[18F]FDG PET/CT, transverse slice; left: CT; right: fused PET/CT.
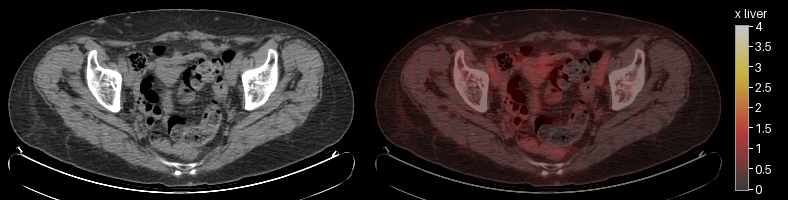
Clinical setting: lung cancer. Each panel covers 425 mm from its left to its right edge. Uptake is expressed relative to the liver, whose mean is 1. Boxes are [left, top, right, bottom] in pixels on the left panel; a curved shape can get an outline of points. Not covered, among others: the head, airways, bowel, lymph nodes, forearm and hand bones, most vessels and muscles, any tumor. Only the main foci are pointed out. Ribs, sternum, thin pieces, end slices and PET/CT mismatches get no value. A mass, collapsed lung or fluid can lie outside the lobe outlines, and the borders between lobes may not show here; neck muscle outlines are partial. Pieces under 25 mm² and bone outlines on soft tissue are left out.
Pelvis.
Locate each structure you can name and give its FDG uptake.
| Structure | Location | Uptake |
|---|---|---|
| left external iliac or femoral artery | [233, 53, 242, 64] | - |
| right external iliac or femoral artery | [119, 58, 125, 67] | - |
| left external iliac vein | [226, 64, 237, 84] | - |
| right external iliac vein | [125, 71, 132, 85] | - |
| left gluteus maximus | outline 307,101 312,102 312,108 300,124 266,140 233,162 209,166 223,148 258,122 292,105 | mean uptake 0.2 times the liver's |
| right gluteus maximus | outline 56,108 72,109 120,132 138,148 153,155 161,168 153,169 132,163 98,148 74,133 58,115 | mean uptake 0.3 times the liver's |
| left gluteus medius | [269, 47, 319, 110] | mean uptake 0.3 times the liver's |
| right gluteus medius | [36, 53, 76, 107] | mean uptake 0.4 times the liver's |
| left gluteus minimus | outline 285,48 293,51 293,75 280,96 266,105 282,75 282,52 | mean uptake 0.3 times the liver's |
| right gluteus minimus | outline 73,52 79,55 78,72 81,80 97,104 81,97 65,77 65,64 | mean uptake 0.4 times the liver's |
| left iliopsoas | [240, 39, 276, 69] | mean uptake 0.3 times the liver's |
| right iliopsoas | outline 87,41 98,45 119,64 122,71 118,73 103,66 96,53 86,47 | - |
| left ilium and acetabulum | [242, 50, 277, 109] | mean uptake 0.4 times the liver's |
| right ilium and acetabulum | [87, 50, 121, 111] | mean uptake 0.5 times the liver's |
| sacrum | [160, 159, 195, 174] | - |